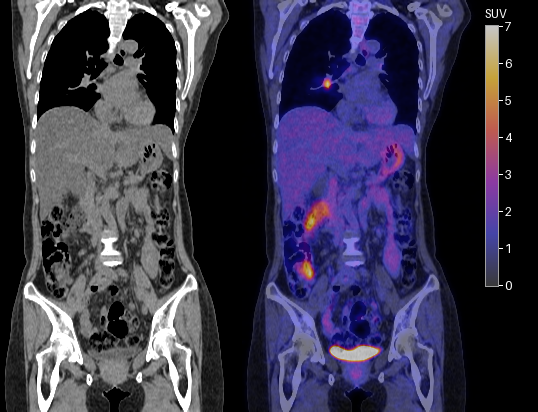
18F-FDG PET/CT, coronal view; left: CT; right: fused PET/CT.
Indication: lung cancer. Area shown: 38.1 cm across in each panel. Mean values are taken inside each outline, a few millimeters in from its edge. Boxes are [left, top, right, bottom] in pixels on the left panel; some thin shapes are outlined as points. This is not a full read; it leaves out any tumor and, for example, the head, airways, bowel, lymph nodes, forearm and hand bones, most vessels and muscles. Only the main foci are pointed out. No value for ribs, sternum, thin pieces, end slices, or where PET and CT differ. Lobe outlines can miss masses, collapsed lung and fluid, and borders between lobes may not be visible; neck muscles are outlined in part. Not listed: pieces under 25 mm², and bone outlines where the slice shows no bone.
The plane lies in the middle of the trunk.
Anatomy and uptake:
Urinary bladder: [88, 348, 136, 359]; peak above SUV 7, the top of the scale
Liver: [35, 107, 167, 220]; SUVmean 1.8
Left lower lobe: [151, 97, 175, 132]; SUVmean 0.5, well below the liver
Right lower lobe: [37, 71, 95, 113]; SUVmean 0.4, well below the liver
Left upper lobe: [123, 13, 175, 102]; SUVmean 0.4, well below the liver
Right upper lobe: [43, 9, 109, 72]; SUVmean 0.4, well below the liver
Pancreas: [126, 174, 144, 184]; SUVmean 1.9, similar to the liver
Stomach: [134, 140, 161, 173]; SUVmean 2.7, above the liver
Myocardium: outline 139,96 149,99 154,107 154,115 150,123 144,126 132,126 124,121 123,114 136,122 144,120 148,115 148,107
Left atrium: [103, 75, 137, 113]; SUVmean 1.3, below the liver
Right atrium: [98, 103, 112, 115]
Left ventricle: [125, 97, 147, 121]; SUVmean 1.7, similar to the liver
Aorta: [99, 187, 116, 229] and [123, 41, 137, 53]; SUVmean 1.4, below the liver
Left iliac artery: [117, 268, 128, 276] and [135, 288, 140, 299]
Right iliac artery: outline 96,272 100,272 100,278 96,280 88,288 86,292 86,297 82,301 84,299 85,290 87,289 89,281
Left iliac vein: [101, 266, 117, 280] and [141, 303, 147, 314]
Right iliac vein: [78, 302, 84, 312] and [95, 264, 100, 271]
Inferior vena cava: [92, 208, 100, 226] and [99, 120, 108, 130]
Portal and splenic vein: [98, 170, 103, 175] and [123, 180, 127, 184]
Pulmonary artery: [125, 58, 136, 68]; SUVmean 1.3, below the liver
Left gluteus medius: [184, 290, 198, 340]; SUVmean 0.8
Right gluteus medius: [23, 302, 36, 351]; SUVmean 0.7
Left gluteus minimus: [174, 300, 187, 342]; SUVmean 0.8
Right gluteus minimus: [34, 303, 51, 345]; SUVmean 0.9
Left iliopsoas: outline 135,266 138,266 147,277 156,298 167,294 175,288 173,295 154,312 151,312 137,293 134,280; SUVmean 0.8
Right iliopsoas: [48, 275, 84, 315]; SUVmean 0.9
Left ilium and acetabulum: outline 189,273 193,275 196,287 186,291 175,305 171,322 174,334 173,336 160,336 155,341 155,351 158,357 146,360 154,313 184,284 186,275; SUVmean 1.0
Left ischium: [135, 371, 141, 381]
Right ilium and acetabulum: outline 28,281 31,281 39,294 57,305 69,316 78,351 80,352 80,364 76,360 69,359 72,352 66,342 51,340 52,324 49,315 38,302 28,299 24,295 23,290; SUVmean 0.9
Right ischium: [86, 375, 91, 385]
Left clavicle: [165, 2, 177, 10]
Right clavicle: [67, 0, 72, 1]
Left femur: [153, 333, 190, 411]; SUVmean 0.6
Right femur: [36, 337, 72, 411]; SUVmean 0.6
Left humerus: [195, 2, 208, 18]
Right humerus: [35, 0, 42, 1]
Left scapula: outline 176,7 188,9 199,21 193,37 191,81 183,98 182,90 187,78 188,37 183,22 177,20 173,14 173,9; SUVmean 0.8
Right scapula: outline 43,0 64,0 64,3 59,6 55,3 40,22 31,54 30,78 27,78 29,47 37,21 37,9 35,6 36,2 42,2; SUVmean 0.9
Vertebrae (parts of six levels): [107, 0, 127, 14] and [109, 15, 127, 27] and [109, 28, 123, 40] and [109, 39, 116, 51] and [100, 238, 118, 254] and [104, 260, 120, 265]; SUVmean 2.0
Right ribs: [75, 2, 103, 14] and [58, 21, 66, 29] and [48, 36, 53, 44] and [41, 51, 46, 61] and [37, 71, 41, 81] and [35, 92, 39, 104] and [32, 116, 36, 128] and [31, 140, 34, 153] and [31, 169, 34, 181]
Left ribs: [131, 2, 139, 6] and [141, 6, 155, 14] and [128, 11, 130, 16] and [165, 24, 172, 33] and [175, 41, 178, 51] and [176, 60, 179, 70] and [176, 79, 179, 89] and [176, 99, 178, 109] and [174, 118, 177, 132] and [172, 144, 175, 156] and [174, 170, 177, 181]
There is a focus of increased uptake in the right lung field (peak SUV 6.5 in this picture), at [81, 79, 89, 89].
There is increased uptake outside the named organs at [60, 262, 70, 278] (peak SUV 6.6 in this picture). Uptake is also increased at [63, 206, 84, 229] (peak SUV 6.3 in this picture).